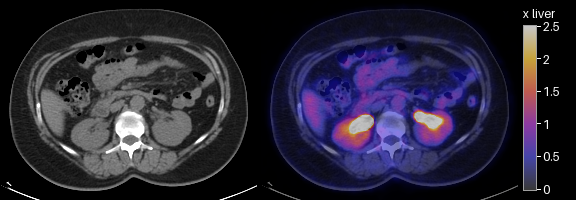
18F-FDG PET/CT, axial view; left: CT; right: fused PET/CT.
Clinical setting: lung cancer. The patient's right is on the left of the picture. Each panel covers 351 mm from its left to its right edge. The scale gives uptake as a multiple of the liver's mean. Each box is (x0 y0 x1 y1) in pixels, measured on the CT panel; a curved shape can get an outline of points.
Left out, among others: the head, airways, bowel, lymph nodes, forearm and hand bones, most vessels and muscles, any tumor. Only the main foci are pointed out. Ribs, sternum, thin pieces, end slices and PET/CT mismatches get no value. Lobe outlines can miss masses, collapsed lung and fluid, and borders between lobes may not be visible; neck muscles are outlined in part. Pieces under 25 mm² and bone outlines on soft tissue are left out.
Abdominal level.
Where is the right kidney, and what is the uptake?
At (71 119 108 150); mean uptake 1.3 times the liver's.
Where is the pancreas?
At (108 91 117 97).
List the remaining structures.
Liver: (40 89 64 135); mean uptake on this slice 0.9 times the whole liver's mean
Vertebrae (parts of two levels): (123 112 140 117) and (115 122 143 137) and outline 137,142 151,148 135,148 130,157 129,152 122,148 107,152 120,143 131,146
Right deep back muscles: (87 152 127 174); mean uptake 0.4 times the liver's
Inferior vena cava: (110 100 124 111)
Left deep back muscles: (134 149 172 171); mean uptake 0.3 times the liver's
Aorta: (130 97 143 109)
Left kidney: (152 110 191 145); mean uptake 1.5 times the liver's
Left ribs: (219 98 223 111) and (196 134 206 143)
Right ribs: (36 104 40 118) and (60 144 76 154)
Increased uptake in or close to the left kidney lies at (153 111 181 129); peak above 2.5 times the liver's mean, the top of the scale. Increased uptake in or close to the right kidney lies at (87 115 112 133); peak above 2.5 times the liver's mean, the top of the scale.